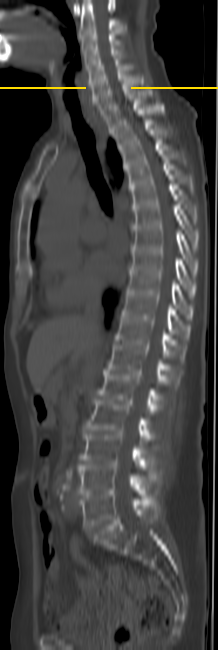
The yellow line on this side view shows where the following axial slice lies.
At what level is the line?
The line crosses the C6 vertebral body.
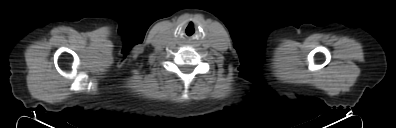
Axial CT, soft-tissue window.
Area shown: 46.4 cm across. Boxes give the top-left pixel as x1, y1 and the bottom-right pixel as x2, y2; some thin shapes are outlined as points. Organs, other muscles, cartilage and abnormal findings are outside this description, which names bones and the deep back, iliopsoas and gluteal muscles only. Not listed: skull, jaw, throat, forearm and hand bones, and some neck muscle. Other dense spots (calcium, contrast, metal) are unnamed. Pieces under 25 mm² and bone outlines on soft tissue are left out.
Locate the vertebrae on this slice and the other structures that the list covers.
| Structure | Location |
|---|---|
| C6 vertebra | x1=167 y1=47 x2=206 y2=63 and x1=192 y1=69 x2=204 y2=73 |
| part of C7 | x1=162 y1=62 x2=177 y2=70 and x1=196 y1=63 x2=208 y2=68 |
| left humerus | x1=308 y1=47 x2=330 y2=69 |
| right humerus | x1=54 y1=47 x2=78 y2=78 |
| right scapula | x1=72 y1=75 x2=83 y2=88 |
| left deep back muscles (part) | x1=192 y1=78 x2=211 y2=97 |
| right deep back muscles (part) | x1=158 y1=76 x2=178 y2=96 |